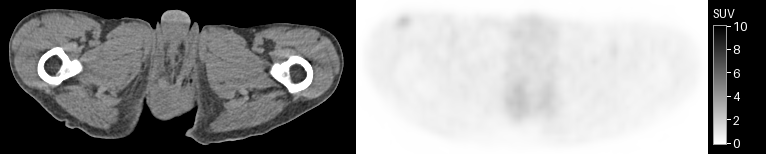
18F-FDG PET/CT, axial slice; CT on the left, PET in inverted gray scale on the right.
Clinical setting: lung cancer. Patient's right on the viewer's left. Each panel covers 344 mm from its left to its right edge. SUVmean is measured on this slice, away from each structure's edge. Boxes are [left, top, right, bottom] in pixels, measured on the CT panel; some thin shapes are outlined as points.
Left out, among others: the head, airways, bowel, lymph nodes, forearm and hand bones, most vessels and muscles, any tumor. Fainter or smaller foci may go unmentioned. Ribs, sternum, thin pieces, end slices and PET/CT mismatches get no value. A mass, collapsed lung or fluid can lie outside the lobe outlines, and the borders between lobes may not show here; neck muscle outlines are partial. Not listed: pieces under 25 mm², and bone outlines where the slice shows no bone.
Upper thighs.
Left gluteus maximus, [218, 93, 284, 129], SUVmean about 0.6. The right gluteus maximus is at [60, 89, 114, 123], SUVmean about 0.6. Left femur, [270, 56, 312, 92], SUVmean about 0.5. Right femur, [37, 47, 82, 84], SUVmean about 0.5.